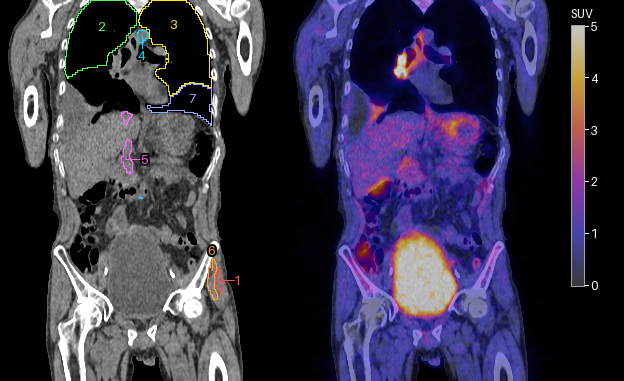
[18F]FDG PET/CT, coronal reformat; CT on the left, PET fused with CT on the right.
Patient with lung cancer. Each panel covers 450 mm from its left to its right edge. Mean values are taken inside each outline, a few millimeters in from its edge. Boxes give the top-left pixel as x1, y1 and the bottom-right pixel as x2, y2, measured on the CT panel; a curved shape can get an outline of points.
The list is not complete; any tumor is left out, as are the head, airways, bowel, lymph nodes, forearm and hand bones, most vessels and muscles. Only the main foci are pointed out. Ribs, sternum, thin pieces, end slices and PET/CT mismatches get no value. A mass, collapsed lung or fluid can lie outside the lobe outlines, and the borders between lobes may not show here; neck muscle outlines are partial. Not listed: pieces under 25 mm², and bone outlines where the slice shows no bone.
The plane lies in the middle of the trunk.
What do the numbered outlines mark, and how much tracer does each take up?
1: left gluteus medius, mean SUV 1.2
2: upper lobe of the right lung, mean SUV 0.3
3: upper lobe of the left lung, mean SUV 0.2
4: aorta, mean SUV 1.1
5: IVC
6: left gluteus minimus, mean SUV 0.9
7: lower lobe of the left lung, mean SUV 0.3
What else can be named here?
Bladder: x1=108 y1=236 x2=169 y2=316; peak above the display maximum of SUV 5
Liver: x1=60 y1=113 x2=139 y2=198 and x1=151 y1=114 x2=164 y2=119; mean SUV 1.5 away from the focus
Lower lobe of the right lung: x1=97 y1=84 x2=138 y2=119; mean SUV 0.4
Middle lobe of the right lung: x1=66 y1=66 x2=124 y2=102; mean SUV 0.4
Pancreas: x1=157 y1=156 x2=181 y2=164 and x1=124 y1=173 x2=136 y2=181
Stomach with its contents: x1=157 y1=113 x2=193 y2=155; mean SUV 2.0; in or next to it: SUV up to 4.0 here
Heart muscle: x1=149 y1=88 x2=168 y2=104
Left atrium: x1=128 y1=71 x2=157 y2=95; mean SUV 0.8
Left iliac artery: x1=170 y1=270 x2=174 y2=277
Right iliac artery: x1=104 y1=268 x2=106 y2=275
Left external iliac vein: x1=173 y1=282 x2=175 y2=286
Right iliac vein: x1=102 y1=276 x2=106 y2=288
Pulmonary artery: x1=153 y1=47 x2=164 y2=55
Right gluteus medius: x1=49 y1=268 x2=61 y2=324; mean SUV 1.1
Right gluteus minimus: x1=60 y1=265 x2=72 y2=316; mean SUV 1.0
Left iliopsoas muscle: outline 202,255 200,264 191,281 185,286 177,286 175,282 175,268 182,274 185,274 197,266 and x1=193 y1=310 x2=207 y2=331; mean SUV 0.9
Right iliopsoas muscle: outline 102,253 104,262 101,268 101,288 100,290 95,290 77,273 74,265 80,270 93,274 97,269 99,257; mean SUV 1.1
Left pelvic bone around the acetabulum: outline 212,240 217,242 218,247 209,259 209,266 199,294 188,296 181,306 181,311 174,314 169,311 163,311 163,306 169,295 176,289 186,289 194,279; mean SUV 1.1
Left pubis: x1=147 y1=325 x2=155 y2=341
Right iliac bone and acetabulum: outline 59,244 65,251 68,262 83,281 95,291 99,291 110,302 113,311 106,320 104,320 104,312 99,307 98,309 94,305 79,305 76,289 69,279 69,274 55,256 54,250; mean SUV 1.2
Right pubis: x1=128 y1=328 x2=136 y2=344
Left femur: x1=208 y1=351 x2=226 y2=380 and x1=183 y1=298 x2=201 y2=318; mean SUV 0.5
Right femur: x1=58 y1=302 x2=100 y2=380; mean SUV 0.6
Left humerus: x1=230 y1=0 x2=251 y2=76; mean SUV 0.6
Right humerus: x1=23 y1=84 x2=37 y2=127; mean SUV 0.7
Left scapula: x1=207 y1=0 x2=231 y2=20; mean SUV 0.8
Right scapula: outline 41,0 51,0 54,4 62,4 66,0 70,0 55,9 51,17 51,33 49,37 41,37 41,32 47,30 49,25 49,9; mean SUV 1.1
Vertebrae (parts of two levels): x1=139 y1=0 x2=147 y2=3 and x1=130 y1=2 x2=144 y2=12
Right ribs: x1=79 y1=0 x2=87 y2=7 and x1=67 y1=19 x2=73 y2=29 and x1=62 y1=39 x2=66 y2=50 and x1=60 y1=60 x2=63 y2=68 and x1=60 y1=83 x2=64 y2=95 and x1=57 y1=116 x2=62 y2=127 and x1=53 y1=135 x2=56 y2=142 and x1=54 y1=150 x2=63 y2=175
Left ribs: x1=196 y1=6 x2=202 y2=16 and x1=206 y1=28 x2=211 y2=38 and x1=210 y1=49 x2=214 y2=57 and x1=212 y1=69 x2=215 y2=80 and x1=210 y1=96 x2=216 y2=117 and x1=215 y1=131 x2=219 y2=138 and outline 217,148 219,150 218,157 216,158 214,164 212,165 211,172 207,176 207,179 204,176 208,167 210,166 210,163 215,157 215,152
There is a focus of increased uptake in the right lung field, in or next to the middle lobe of the right lung (peak above the display maximum of SUV 5), at x1=108 y1=53 x2=125 y2=78. Focal uptake over the liver, at x1=94 y1=182 x2=95 y2=185: SUV up to 4.1 here. Focal uptake in the chest, near the midline, next to the aorta, at x1=132 y1=34 x2=136 y2=44: SUV up to 3.2 here. A focus of increased uptake lies in the chest, near the midline, at x1=126 y1=47 x2=137 y2=61; SUV up to 3.1 here. There is a focus of increased uptake in the chest, right of the midline (SUV up to 3.1 here), at x1=87 y1=105 x2=97 y2=112.